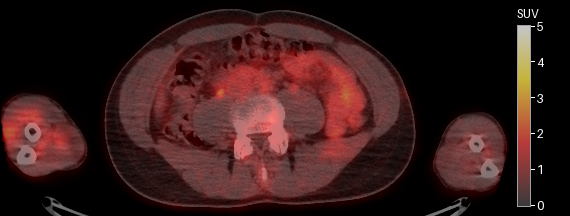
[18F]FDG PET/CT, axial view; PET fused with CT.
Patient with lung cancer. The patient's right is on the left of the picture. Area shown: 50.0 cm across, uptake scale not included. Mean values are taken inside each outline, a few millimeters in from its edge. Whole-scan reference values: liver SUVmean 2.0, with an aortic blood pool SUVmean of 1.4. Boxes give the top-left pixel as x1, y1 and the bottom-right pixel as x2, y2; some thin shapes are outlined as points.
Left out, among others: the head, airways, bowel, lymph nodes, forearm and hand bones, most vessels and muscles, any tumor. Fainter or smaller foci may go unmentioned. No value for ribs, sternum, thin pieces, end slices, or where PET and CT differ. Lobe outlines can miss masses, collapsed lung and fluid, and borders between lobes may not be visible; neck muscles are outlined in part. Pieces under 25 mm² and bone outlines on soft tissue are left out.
The slice passes through the abdomen.
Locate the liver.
At x1=155 y1=93 x2=163 y2=112.
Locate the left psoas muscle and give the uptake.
At x1=282 y1=87 x2=321 y2=133; mean SUV 0.7.
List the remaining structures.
Left common iliac artery: x1=265 y1=83 x2=272 y2=90
Left paraspinal muscles: x1=269 y1=148 x2=337 y2=194; mean SUV 0.6
Right psoas muscle: x1=192 y1=94 x2=230 y2=141; mean SUV 0.6
Vertebrae (parts of two levels): x1=234 y1=100 x2=287 y2=158 and x1=270 y1=142 x2=278 y2=151 and x1=241 y1=144 x2=251 y2=156; mean SUV 1.5
Right paraspinal muscles: x1=185 y1=157 x2=258 y2=196; mean SUV 0.7